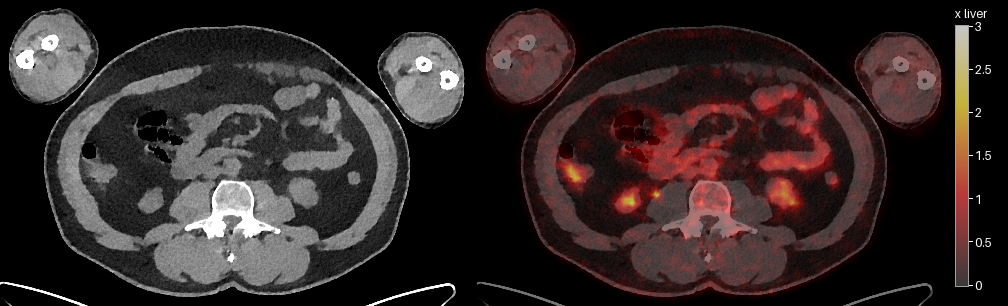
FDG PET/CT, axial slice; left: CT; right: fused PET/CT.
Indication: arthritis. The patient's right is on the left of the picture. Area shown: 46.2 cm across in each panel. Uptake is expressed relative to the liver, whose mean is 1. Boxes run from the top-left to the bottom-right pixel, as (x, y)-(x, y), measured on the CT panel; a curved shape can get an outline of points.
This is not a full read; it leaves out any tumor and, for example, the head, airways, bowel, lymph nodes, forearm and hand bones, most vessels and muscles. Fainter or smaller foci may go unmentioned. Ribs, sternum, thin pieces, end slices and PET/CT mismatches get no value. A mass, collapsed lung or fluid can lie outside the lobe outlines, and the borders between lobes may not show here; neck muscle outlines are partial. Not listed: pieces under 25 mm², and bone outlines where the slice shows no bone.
Abdominal level.
Outlined structures:
Left kidney: (290, 179)-(317, 205); mean uptake 1.3 times the liver's
Right kidney: (140, 190)-(162, 212)
Aorta: (223, 157)-(240, 175); mean uptake 0.9 times the liver's
Inferior vena cava: (204, 167)-(220, 178)
Left deep back muscles: (240, 234)-(305, 280); mean uptake 0.2 times the liver's
Right deep back muscles: (157, 232)-(227, 279); mean uptake 0.2 times the liver's
Left psoas: (254, 181)-(291, 222); mean uptake 0.1 times the liver's
Right psoas: (171, 183)-(208, 219); mean uptake 0.1 times the liver's
Vertebrae (parts of two levels): outline (221, 182) (245, 183) (252, 194) (252, 216) (278, 232) (250, 232) (245, 227) (235, 228) (243, 217) (234, 213) (221, 216) (225, 227) (216, 227) (211, 236) (202, 227) (186, 230) (184, 228) (190, 223) (212, 215) (213, 193) and (216, 228)-(222, 235); mean uptake 0.7 times the liver's
Increased uptake in or close to the right kidney lies at (151, 199)-(156, 204); peak uptake 2.4 times the liver's mean.